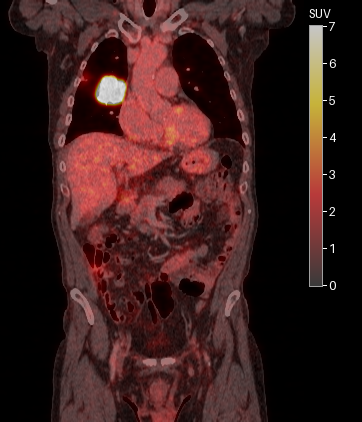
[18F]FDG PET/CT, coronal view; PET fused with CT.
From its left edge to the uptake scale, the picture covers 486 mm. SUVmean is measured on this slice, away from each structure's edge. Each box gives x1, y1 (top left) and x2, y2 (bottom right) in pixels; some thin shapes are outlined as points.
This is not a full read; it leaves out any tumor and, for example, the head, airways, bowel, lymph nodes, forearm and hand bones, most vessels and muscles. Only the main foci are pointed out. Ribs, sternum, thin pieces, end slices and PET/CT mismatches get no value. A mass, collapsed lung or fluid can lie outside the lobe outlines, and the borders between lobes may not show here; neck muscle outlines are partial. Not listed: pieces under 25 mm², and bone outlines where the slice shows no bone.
The plane lies in the middle of the trunk.
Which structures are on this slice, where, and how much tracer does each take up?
| Structure | Location | Uptake |
|---|---|---|
| gallbladder | x1=79 y1=210 x2=94 y2=226 | - |
| liver | x1=65 y1=133 x2=171 y2=230 and x1=120 y1=173 x2=124 y2=177 | mean SUV 2.2 |
| lower lobe of the right lung | outline 73,126 96,126 109,132 90,130 74,136 72,140 65,143 68,129 | - |
| middle lobe of the right lung | x1=70 y1=98 x2=122 y2=134 | mean SUV 0.5, well below the liver |
| upper lobe of the left lung | x1=173 y1=34 x2=241 y2=140 | mean SUV 0.4, well below the liver |
| upper lobe of the right lung | x1=85 y1=38 x2=125 y2=78 and x1=74 y1=90 x2=85 y2=102 | mean SUV 0.5, well below the liver |
| pancreas | x1=156 y1=176 x2=185 y2=198 and x1=130 y1=197 x2=150 y2=230 and x1=149 y1=193 x2=155 y2=196 | mean SUV 1.5, below the liver |
| stomach with its contents | x1=181 y1=148 x2=218 y2=173 | mean SUV 2.0, similar to the liver |
| left lobe of the thyroid | x1=148 y1=0 x2=163 y2=25 | - |
| right lobe of the thyroid | x1=134 y1=0 x2=147 y2=25 | - |
| heart muscle | outline 176,103 194,103 209,118 210,134 205,142 195,147 178,147 165,140 161,124 166,126 176,139 184,143 197,141 204,132 204,124 200,116 193,110 173,110 172,107 | mean SUV 2.2, similar to the liver |
| right atrium | x1=118 y1=99 x2=160 y2=142 | mean SUV 2.1, similar to the liver |
| left ventricle | x1=161 y1=109 x2=203 y2=142 | mean SUV 2.2, similar to the liver |
| right ventricle | x1=156 y1=135 x2=159 y2=142 | - |
| aorta | x1=132 y1=43 x2=167 y2=117 | mean SUV 1.9, similar to the liver |
| left external iliac or femoral artery | x1=203 y1=349 x2=209 y2=363 | - |
| right external iliac or femoral artery | x1=109 y1=341 x2=117 y2=367 | - |
| left external iliac or femoral vein | x1=196 y1=351 x2=199 y2=361 | - |
| right external iliac or femoral vein | x1=117 y1=351 x2=124 y2=367 | - |
| portal or splenic vein | x1=144 y1=195 x2=164 y2=205 and x1=116 y1=163 x2=122 y2=170 | - |
| pulmonary artery | x1=154 y1=68 x2=177 y2=95 | mean SUV 1.8, below the liver |
| right gluteus minimus | x1=78 y1=306 x2=85 y2=331 | - |
| left iliopsoas muscle | x1=212 y1=304 x2=224 y2=348 | mean SUV 0.7 |
| right iliopsoas muscle | x1=90 y1=309 x2=108 y2=359 | mean SUV 0.6 |
| left iliac bone | x1=225 y1=289 x2=239 y2=316 | mean SUV 0.7 |
| left pubic bone near the pubic tubercle | x1=161 y1=356 x2=174 y2=365 | - |
| right iliac bone | outline 74,287 87,300 91,309 92,323 89,322 85,309 71,297 70,291 | mean SUV 0.8 |
| right pubic bone near the pubic tubercle | x1=142 y1=358 x2=155 y2=365 | - |
| left clavicle | x1=161 y1=9 x2=186 y2=31 | mean SUV 0.8 |
| right clavicle | x1=118 y1=13 x2=139 y2=42 | mean SUV 0.8 |
| right humerus | x1=46 y1=0 x2=56 y2=5 | - |
| right ribs | x1=106 y1=30 x2=117 y2=37 and x1=92 y1=43 x2=97 y2=52 and x1=80 y1=62 x2=85 y2=68 and x1=74 y1=77 x2=79 y2=85 and x1=68 y1=96 x2=73 y2=106 and x1=65 y1=114 x2=70 y2=125 and x1=59 y1=135 x2=64 y2=145 and x1=59 y1=161 x2=64 y2=172 and x1=60 y1=184 x2=68 y2=194 | - |
| left ribs | x1=179 y1=28 x2=193 y2=33 and x1=207 y1=39 x2=213 y2=46 and x1=219 y1=56 x2=224 y2=65 and x1=224 y1=71 x2=229 y2=80 and x1=230 y1=90 x2=235 y2=98 and x1=237 y1=109 x2=243 y2=121 and x1=242 y1=133 x2=247 y2=143 and x1=243 y1=161 x2=247 y2=172 and x1=240 y1=182 x2=246 y2=192 | - |
A focus of increased uptake lies in the right lung field, at x1=94 y1=75 x2=126 y2=106; peak above the display maximum of SUV 7.